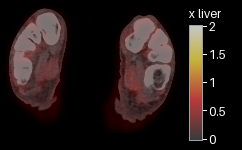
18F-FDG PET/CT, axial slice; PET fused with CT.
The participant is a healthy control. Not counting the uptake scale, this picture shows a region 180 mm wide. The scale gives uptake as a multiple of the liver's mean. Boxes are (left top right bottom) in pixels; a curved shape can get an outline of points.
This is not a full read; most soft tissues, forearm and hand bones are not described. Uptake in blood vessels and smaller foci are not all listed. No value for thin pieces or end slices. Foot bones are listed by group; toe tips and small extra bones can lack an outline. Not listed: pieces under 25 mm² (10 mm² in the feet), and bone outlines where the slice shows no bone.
Ankle or foot level.
Left tarsal and metatarsal bones, (125 18 171 88), about 0.1 x liver. Right tarsal and metatarsal bones (14 12 59 84): about 0.1 x liver.